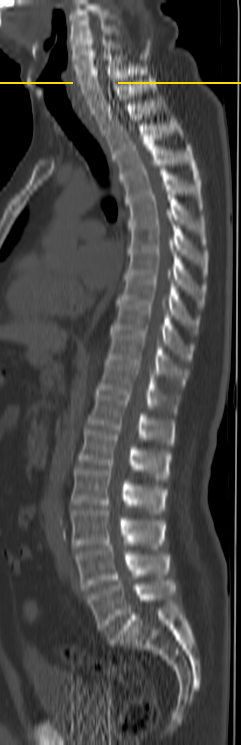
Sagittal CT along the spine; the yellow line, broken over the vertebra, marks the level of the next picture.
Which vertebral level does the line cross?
The line crosses the C6 vertebral body.
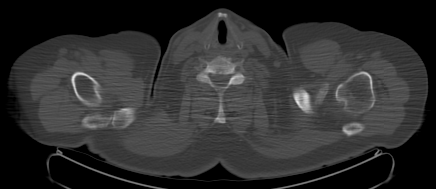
Axial CT, bone window.
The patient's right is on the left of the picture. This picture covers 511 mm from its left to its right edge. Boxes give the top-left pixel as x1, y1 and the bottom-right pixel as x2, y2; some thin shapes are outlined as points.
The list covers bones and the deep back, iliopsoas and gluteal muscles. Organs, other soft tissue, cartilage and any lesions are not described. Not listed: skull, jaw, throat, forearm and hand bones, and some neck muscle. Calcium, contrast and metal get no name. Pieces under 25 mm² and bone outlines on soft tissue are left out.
Anatomy:
- C6 vertebra: x1=194 y1=57 x2=243 y2=86 and x1=229 y1=82 x2=240 y2=84
- Part of C7: x1=214 y1=104 x2=224 y2=122 and x1=229 y1=74 x2=246 y2=82
- Left clavicle: x1=294 y1=89 x2=317 y2=114
- Right clavicle: x1=111 y1=108 x2=134 y2=126
- Left humerus: x1=336 y1=71 x2=374 y2=115
- Right humerus: x1=71 y1=71 x2=101 y2=109
- Left scapula: x1=343 y1=121 x2=363 y2=134 and x1=314 y1=85 x2=326 y2=107
- Right scapula: x1=83 y1=108 x2=110 y2=127
- Left deep back muscles (part): x1=228 y1=90 x2=249 y2=125
- Right deep back muscles (part): x1=192 y1=91 x2=213 y2=119